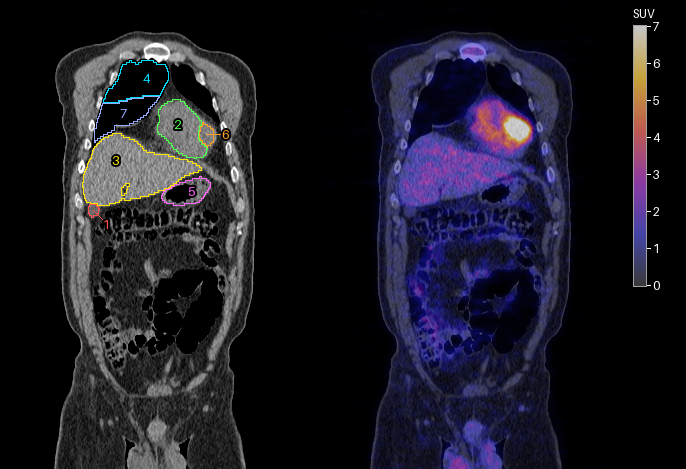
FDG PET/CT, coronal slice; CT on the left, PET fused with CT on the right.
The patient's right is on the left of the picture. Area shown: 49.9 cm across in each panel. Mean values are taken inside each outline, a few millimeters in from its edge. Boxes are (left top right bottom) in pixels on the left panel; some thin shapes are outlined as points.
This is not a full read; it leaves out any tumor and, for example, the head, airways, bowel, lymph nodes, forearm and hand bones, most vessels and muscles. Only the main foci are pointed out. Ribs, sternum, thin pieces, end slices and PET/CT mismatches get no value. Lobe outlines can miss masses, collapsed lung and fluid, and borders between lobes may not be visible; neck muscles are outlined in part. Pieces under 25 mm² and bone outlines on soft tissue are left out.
The plane lies in the front part of the trunk.
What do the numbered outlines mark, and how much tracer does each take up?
1: gallbladder, SUVmean about 1.1, below the liver
2: right ventricle, SUVmean about 3.5, above the liver
3: liver, SUVmean about 1.9
4: right upper lobe, SUVmean about 0.4, well below the liver
5: stomach, SUVmean about 0.7, well below the liver
6: myocardium, peak over SUV 7, where the scale ends
7: right middle lobe, SUVmean about 0.4, well below the liver
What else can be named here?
Left upper lobe: outline 182,66 189,68 195,82 206,90 213,113 217,116 217,121 192,100 186,98 176,87 172,80 171,68 177,69; SUVmean about 0.2, well below the liver
Sternum: (144 43 168 61)
Right ribs: (110 73 116 83) and (96 98 101 108) and (89 120 93 130) and (85 139 90 149) and (79 161 83 172) and (75 193 81 203)
Left ribs: (212 99 217 110) and (220 122 225 132) and (225 143 229 155) and (230 167 237 181)